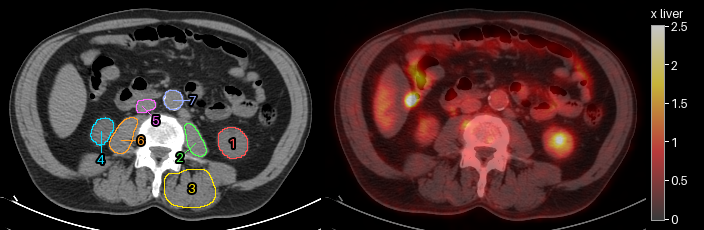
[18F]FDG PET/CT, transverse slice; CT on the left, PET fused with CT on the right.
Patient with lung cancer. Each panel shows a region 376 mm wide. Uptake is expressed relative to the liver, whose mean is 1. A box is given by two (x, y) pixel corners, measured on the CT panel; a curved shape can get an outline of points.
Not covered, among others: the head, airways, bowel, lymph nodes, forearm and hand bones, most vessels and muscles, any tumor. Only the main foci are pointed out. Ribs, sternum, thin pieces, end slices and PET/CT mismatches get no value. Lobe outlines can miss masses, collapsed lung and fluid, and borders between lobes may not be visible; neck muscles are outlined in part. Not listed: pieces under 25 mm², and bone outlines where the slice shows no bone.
Abdomen.
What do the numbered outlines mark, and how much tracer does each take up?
1: left kidney, about 1.6 x liver
2: left psoas muscle, about 0.4 x liver
3: left paraspinal muscles, about 0.3 x liver
4: right kidney
5: IVC, about 0.8 x liver
6: right psoas muscle, about 0.4 x liver
7: aorta, about 0.9 x liver
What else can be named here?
Liver: (47, 65)-(86, 137); mean uptake on this slice 0.7 times the whole liver's mean away from the focus
Right paraspinal muscles: (96, 165)-(149, 203); about 0.3 x liver
Vertebrae (parts of two levels): (135, 116)-(188, 170) and outline (147, 157) (153, 161) (155, 168) (160, 168) (167, 159) (170, 159) (174, 166) (161, 172) (158, 192) (155, 196) (153, 194) (155, 173) (150, 167) (141, 164)
Increased uptake in or close to the left kidney lies at (230, 135)-(238, 144); peak above the display maximum of 2.5 x liver.
There is a focus of increased uptake at the edge of the liver (peak above the display maximum of 2.5 x liver), at (81, 94)-(92, 105).